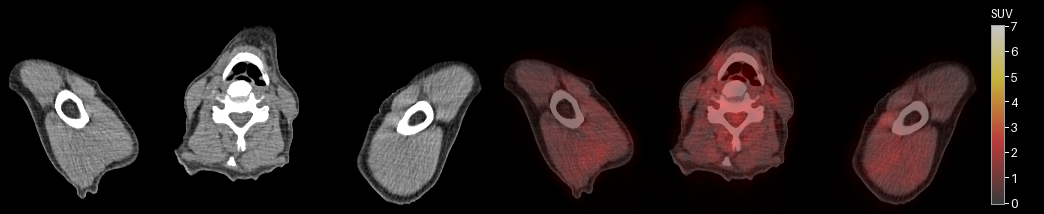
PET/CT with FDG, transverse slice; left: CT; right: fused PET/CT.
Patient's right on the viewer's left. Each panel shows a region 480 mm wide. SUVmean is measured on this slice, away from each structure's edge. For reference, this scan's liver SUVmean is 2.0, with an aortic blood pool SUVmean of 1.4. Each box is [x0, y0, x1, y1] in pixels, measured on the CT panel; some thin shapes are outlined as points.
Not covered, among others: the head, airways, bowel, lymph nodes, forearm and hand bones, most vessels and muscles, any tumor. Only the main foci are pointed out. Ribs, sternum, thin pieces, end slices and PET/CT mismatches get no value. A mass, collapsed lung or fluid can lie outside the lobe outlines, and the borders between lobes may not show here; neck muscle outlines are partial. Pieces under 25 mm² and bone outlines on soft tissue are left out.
Level of the middle cervical spine.
[{"structure": "left humerus", "location": "[397, 102, 432, 135]", "uptake": "SUVmean 0.7"}, {"structure": "right humerus", "location": "[56, 91, 88, 128]", "uptake": "SUVmean 0.5"}, {"structure": "cervical vertebrae (parts of two levels)", "location": "[227, 80, 250, 96] and outline 251,94 259,100 254,107 268,107 268,115 246,128 241,149 238,134 231,125 215,121 214,107 223,110 226,105 221,100 226,96 232,104 243,105", "uptake": "SUVmean 1.4"}]